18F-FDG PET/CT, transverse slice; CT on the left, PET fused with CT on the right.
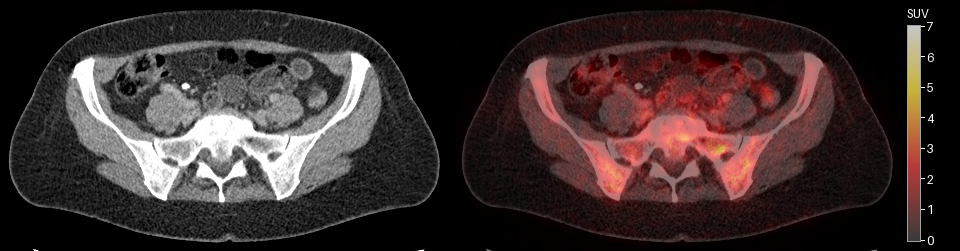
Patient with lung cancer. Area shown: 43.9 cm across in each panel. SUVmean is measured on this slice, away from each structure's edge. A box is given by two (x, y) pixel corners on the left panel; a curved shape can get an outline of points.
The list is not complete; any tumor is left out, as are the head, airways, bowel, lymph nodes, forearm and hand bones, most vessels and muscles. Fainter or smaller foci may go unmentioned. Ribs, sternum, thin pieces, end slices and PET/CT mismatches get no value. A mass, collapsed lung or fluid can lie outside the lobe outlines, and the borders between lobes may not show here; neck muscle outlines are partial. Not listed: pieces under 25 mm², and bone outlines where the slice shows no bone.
Pelvic level.
Left iliac artery: (270, 93)-(278, 101). The right iliac artery is at (182, 99)-(194, 107). Left iliac vein at (250, 111)-(267, 126). Right iliac vein at (181, 110)-(195, 123). The left paraspinal muscles are at (227, 176)-(267, 201), mean SUV 0.6. The right paraspinal muscles are at (176, 178)-(215, 201), mean SUV 0.8. Left gluteus maximus (301, 158)-(350, 189): mean SUV 0.5. Right gluteus maximus, (96, 161)-(144, 194), mean SUV 0.8. The left gluteus medius is at outline (370, 84) (377, 87) (378, 110) (366, 140) (360, 146) (305, 170) (305, 162) (319, 139) (350, 117), mean SUV 0.8. Right gluteus medius, outline (73, 102) (123, 144) (135, 158) (139, 170) (136, 172) (94, 152) (80, 141) (68, 112), mean SUV 0.9. The left iliacus muscle is at outline (347, 74) (349, 89) (343, 106) (320, 126) (307, 132) (294, 132) (294, 128) (338, 97), mean SUV 0.8. Left psoas muscle (268, 96)-(301, 124): mean SUV 0.8. The right psoas muscle is at (147, 94)-(181, 127), mean SUV 0.8. Right iliacus muscle outline (102, 96) (117, 114) (146, 130) (150, 137) (133, 137) (117, 126) (100, 103): mean SUV 0.7. Left iliac bone outline (351, 53) (358, 53) (369, 62) (357, 101) (344, 117) (328, 126) (313, 142) (298, 171) (298, 183) (289, 195) (277, 198) (267, 174) (268, 164) (281, 157) (291, 136) (306, 136) (320, 130) (344, 106) (353, 69): mean SUV 2.3. Right iliac bone outline (88, 58) (93, 59) (96, 98) (107, 117) (131, 139) (150, 142) (158, 158) (168, 167) (175, 168) (176, 175) (166, 200) (156, 197) (148, 189) (144, 171) (124, 139) (88, 109) (79, 81) (73, 77) (74, 67): mean SUV 2.3. The sacrum is at (154, 113)-(287, 170) and outline (241, 161) (246, 174) (224, 181) (221, 184) (220, 197) (219, 185) (212, 178) (196, 177) (199, 164) (204, 164) (214, 176) (224, 179) (230, 174) (234, 165), mean SUV 2.2.